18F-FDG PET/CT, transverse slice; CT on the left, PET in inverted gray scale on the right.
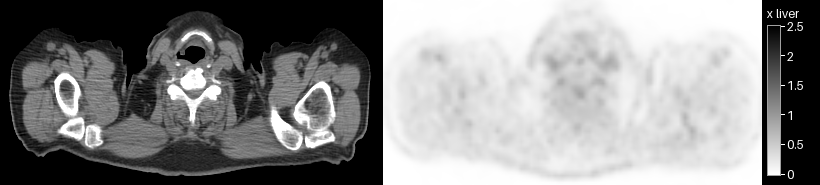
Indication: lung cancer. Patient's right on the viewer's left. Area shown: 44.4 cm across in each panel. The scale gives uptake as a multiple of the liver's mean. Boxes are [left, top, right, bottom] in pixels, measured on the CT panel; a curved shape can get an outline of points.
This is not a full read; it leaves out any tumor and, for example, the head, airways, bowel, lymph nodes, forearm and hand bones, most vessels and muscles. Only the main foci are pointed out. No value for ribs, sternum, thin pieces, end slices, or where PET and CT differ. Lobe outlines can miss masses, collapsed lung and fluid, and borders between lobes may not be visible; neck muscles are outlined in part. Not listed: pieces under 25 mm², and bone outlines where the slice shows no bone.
Level of the middle cervical spine.
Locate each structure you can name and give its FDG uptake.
Structures:
Left paraspinal muscles (part): [200, 103, 220, 128]; about 0.5 x liver
Right paraspinal muscles (part): [165, 107, 184, 128]; about 0.4 x liver
Left clavicle: [271, 109, 301, 148]; about 0.4 x liver
Right clavicle: [85, 126, 101, 146]
Left humerus: [294, 81, 334, 132]; about 0.4 x liver
Right humerus: [55, 73, 79, 118]; about 0.4 x liver
Left scapula: [305, 129, 333, 147]
Right scapula: [60, 117, 84, 138]; about 0.4 x liver
Cervical vertebrae (parts of two levels): [166, 71, 204, 88] and [211, 75, 218, 83] and [182, 83, 190, 88] and outline 171,85 182,90 191,100 197,99 211,86 218,87 219,91 214,99 205,97 197,105 192,123 187,102 181,98 171,98 168,91